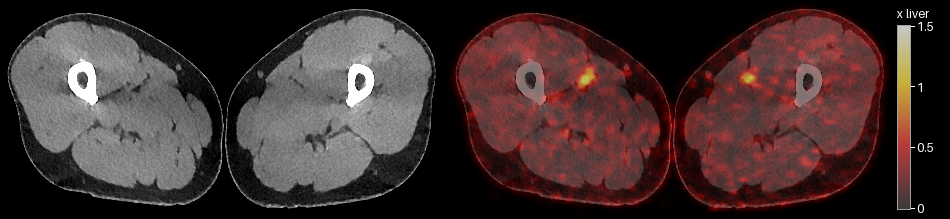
[18F]FDG PET/CT, transverse slice; CT on the left, PET fused with CT on the right.
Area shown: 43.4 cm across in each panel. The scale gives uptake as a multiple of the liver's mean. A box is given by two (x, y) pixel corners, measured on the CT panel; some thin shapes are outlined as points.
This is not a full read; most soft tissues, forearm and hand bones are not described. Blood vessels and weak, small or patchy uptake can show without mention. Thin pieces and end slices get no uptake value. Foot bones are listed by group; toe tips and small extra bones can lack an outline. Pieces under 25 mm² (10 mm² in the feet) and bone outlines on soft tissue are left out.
Thigh level.
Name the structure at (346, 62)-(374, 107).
Left femur, about 0.1 x liver.
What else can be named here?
Right femur: (67, 60)-(96, 104); about 0.1 x liver